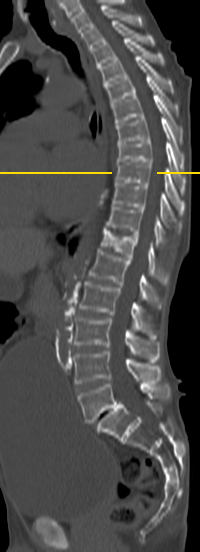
The yellow line on this side view shows where the following axial slice lies.
The slice is at T9.
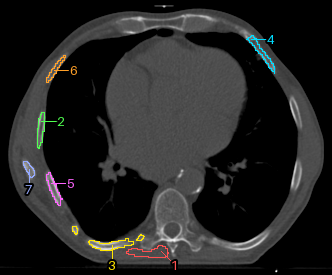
Axial CT, bone window.
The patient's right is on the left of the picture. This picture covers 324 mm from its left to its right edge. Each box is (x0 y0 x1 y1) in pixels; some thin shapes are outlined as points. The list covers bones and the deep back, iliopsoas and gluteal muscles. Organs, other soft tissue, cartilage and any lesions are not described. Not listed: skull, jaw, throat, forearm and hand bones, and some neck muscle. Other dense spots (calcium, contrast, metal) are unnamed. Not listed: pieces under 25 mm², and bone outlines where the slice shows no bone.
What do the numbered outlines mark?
1: right deep back muscles
2: right 7th rib
3: right 9th rib
4: left 6th rib
5: right 8th rib
6: right 6th rib
7: right scapula
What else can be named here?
Part of T8: (168 243 176 251)
T9 vertebra: (142 189 201 251)
Left 7th rib: (289 97 301 128)
Left 8th rib: (291 160 301 191)
Left 9th rib: outline 265,231 268,231 267,236 259,244 245,250 234,250 211,244 206,239 214,237 228,243 244,243
Sternum: (143 15 184 30)
Left deep back muscles: (178 245 217 259)